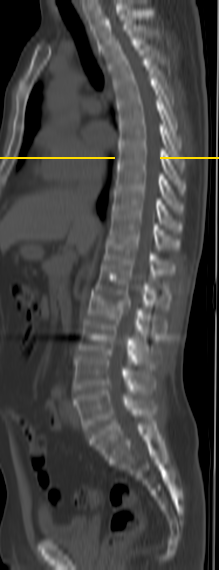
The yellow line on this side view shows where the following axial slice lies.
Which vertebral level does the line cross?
The line runs through the body of T8.
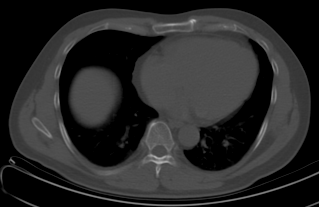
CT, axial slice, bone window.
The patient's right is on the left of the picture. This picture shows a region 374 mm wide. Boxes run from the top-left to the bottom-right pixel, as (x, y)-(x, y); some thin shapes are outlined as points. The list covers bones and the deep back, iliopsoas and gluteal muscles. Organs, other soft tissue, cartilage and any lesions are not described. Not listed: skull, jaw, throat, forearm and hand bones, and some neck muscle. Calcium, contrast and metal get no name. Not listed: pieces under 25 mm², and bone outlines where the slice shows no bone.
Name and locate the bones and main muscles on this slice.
On this slice:
Part of T7: (156, 164)-(159, 172)
T8 vertebra: (145, 122)-(173, 151) and (140, 154)-(177, 165)
Left 5th rib: (258, 41)-(268, 51)
Left 6th rib: (272, 61)-(277, 74)
Left 7th rib: (271, 88)-(276, 104)
Left 8th rib: (254, 120)-(267, 149)
Right 4th rib: (90, 26)-(102, 32)
Right 5th rib: (63, 42)-(73, 54)
Right 6th rib: (54, 65)-(60, 79)
Right 7th rib: (54, 93)-(58, 109)
Right 8th rib: (59, 123)-(71, 151)
Sternum: (152, 22)-(192, 33)
Right scapula: (33, 118)-(51, 137)
Left deep back muscles: (162, 166)-(194, 186)
Right deep back muscles: (126, 164)-(153, 185)